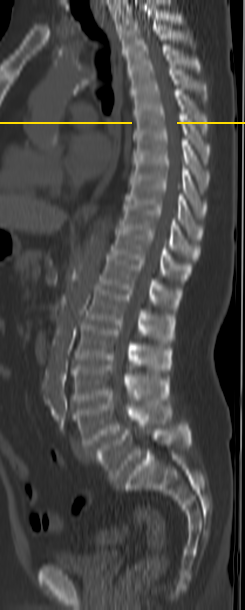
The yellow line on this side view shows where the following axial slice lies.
The slice is at T6.
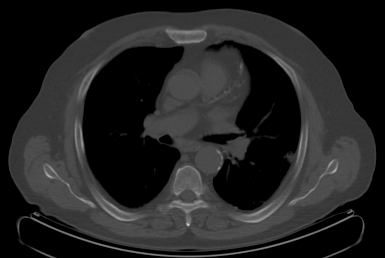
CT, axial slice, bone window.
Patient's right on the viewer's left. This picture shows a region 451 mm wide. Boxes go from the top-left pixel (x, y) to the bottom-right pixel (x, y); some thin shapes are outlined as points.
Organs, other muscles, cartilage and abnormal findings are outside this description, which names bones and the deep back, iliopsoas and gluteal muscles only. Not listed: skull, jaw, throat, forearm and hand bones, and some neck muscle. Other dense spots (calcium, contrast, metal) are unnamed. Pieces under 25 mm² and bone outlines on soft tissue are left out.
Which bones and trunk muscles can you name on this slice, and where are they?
Part of T5 at (186, 213) to (189, 225). T6 vertebra at (173, 165) to (201, 196) and (160, 200) to (212, 213). The left 4th rib is at (271, 54) to (299, 89). Left 5th rib: (296, 128) to (307, 175). Left 6th rib at outline (283, 200) (273, 212) (259, 221) (244, 222) (234, 218) (238, 215) (258, 212) (273, 202) (279, 203). The right 4th rib is at outline (97, 65) (99, 65) (84, 94) (78, 98) (79, 90) (84, 78). Right 5th rib: (75, 122) to (83, 162). Right 6th rib at outline (98, 194) (118, 210) (139, 217) (132, 220) (114, 217) (96, 200) (95, 196). The sternum is at (171, 29) to (206, 44). Left scapula: outline (334, 159) (337, 161) (336, 170) (323, 175) (317, 185) (306, 196) (289, 205) (292, 200) (306, 194) (317, 183) (327, 165). Right scapula: outline (44, 164) (49, 165) (69, 185) (75, 195) (90, 201) (95, 206) (91, 206) (76, 197) (67, 185) (58, 178) (48, 177) (44, 172). Left deep back muscles: (193, 211) to (224, 230). Right deep back muscles at (152, 210) to (183, 230).